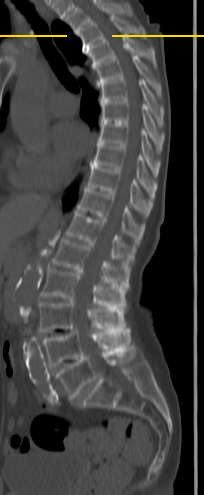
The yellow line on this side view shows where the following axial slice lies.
The slice is at T3.
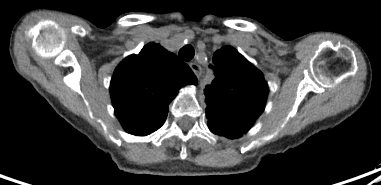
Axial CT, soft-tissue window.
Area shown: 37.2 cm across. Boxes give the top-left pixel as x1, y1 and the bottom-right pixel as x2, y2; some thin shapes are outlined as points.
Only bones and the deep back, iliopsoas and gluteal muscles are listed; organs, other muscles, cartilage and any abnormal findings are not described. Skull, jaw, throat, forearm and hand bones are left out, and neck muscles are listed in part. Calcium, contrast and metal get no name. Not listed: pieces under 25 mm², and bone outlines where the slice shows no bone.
| Structure | Location |
|---|---|
| T3 vertebra | x1=171 y1=89 x2=200 y2=116 and x1=180 y1=146 x2=186 y2=158 |
| part of T4 | outline 173,123 184,136 196,123 199,129 211,138 212,143 196,134 186,139 172,134 155,144 154,140 167,131 |
| left 1st rib | x1=238 y1=49 x2=256 y2=64 |
| left 2nd rib | x1=268 y1=82 x2=276 y2=92 |
| left 3rd rib | x1=265 y1=103 x2=270 y2=112 |
| left 4th rib | x1=199 y1=117 x2=213 y2=139 and x1=248 y1=124 x2=259 y2=134 |
| right 1st rib | x1=124 y1=43 x2=142 y2=57 |
| right 2nd rib | x1=104 y1=78 x2=110 y2=88 |
| right 3rd rib | x1=108 y1=106 x2=113 y2=117 |
| right 4th rib | outline 167,121 169,121 167,130 152,141 128,141 121,134 123,132 134,136 147,136 157,131 |
| left clavicle | x1=225 y1=20 x2=255 y2=31 |
| right clavicle | x1=119 y1=15 x2=149 y2=25 |
| left humerus | x1=310 y1=42 x2=357 y2=87 |
| right humerus | x1=28 y1=20 x2=65 y2=57 |
| left scapula | outline 305,71 310,73 323,90 308,91 294,114 281,126 292,108 297,87 and x1=242 y1=130 x2=277 y2=151 |
| right scapula | outline 65,48 74,53 80,66 80,89 93,117 84,99 63,81 71,68 56,63 55,58 and x1=96 y1=118 x2=120 y2=144 and x1=71 y1=27 x2=85 y2=36 |
| left deep back muscles | x1=188 y1=137 x2=209 y2=154 |
| right deep back muscles | x1=160 y1=136 x2=179 y2=154 |